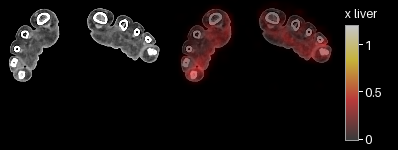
PET/CT with FDG, axial view; left: CT; right: fused PET/CT.
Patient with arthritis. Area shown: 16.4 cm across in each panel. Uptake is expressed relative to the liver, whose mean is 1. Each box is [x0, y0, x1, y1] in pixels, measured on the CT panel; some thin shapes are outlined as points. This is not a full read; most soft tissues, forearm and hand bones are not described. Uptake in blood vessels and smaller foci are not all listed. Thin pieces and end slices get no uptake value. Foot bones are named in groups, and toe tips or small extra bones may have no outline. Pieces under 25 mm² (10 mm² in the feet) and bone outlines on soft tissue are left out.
The slice passes through the ankles or feet.
Outlined structures:
Left toe bones: [94, 11, 107, 24] and [120, 19, 128, 30] and [134, 28, 139, 35] and [145, 36, 150, 43] and [151, 50, 154, 53]
Right toe bones: [37, 13, 50, 24] and [20, 31, 28, 38] and [11, 59, 18, 66] and [14, 45, 19, 52]